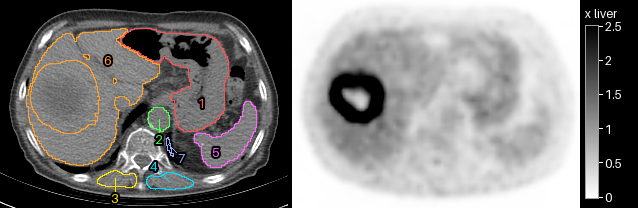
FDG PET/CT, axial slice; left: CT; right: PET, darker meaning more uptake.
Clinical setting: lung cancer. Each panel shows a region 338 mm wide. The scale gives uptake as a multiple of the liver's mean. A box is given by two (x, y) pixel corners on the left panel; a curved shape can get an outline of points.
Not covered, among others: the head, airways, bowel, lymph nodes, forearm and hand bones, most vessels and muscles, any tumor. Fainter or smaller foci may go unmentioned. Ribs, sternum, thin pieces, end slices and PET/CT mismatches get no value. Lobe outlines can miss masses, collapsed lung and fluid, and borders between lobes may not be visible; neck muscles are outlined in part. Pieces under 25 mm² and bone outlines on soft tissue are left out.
Level of the lung bases and upper abdomen.
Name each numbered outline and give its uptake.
1: stomach, mean uptake 0.8 times the liver's
2: aorta, mean uptake 0.8 times the liver's
3: right deep back muscles, mean uptake 0.4 times the liver's
4: left deep back muscles, mean uptake 0.4 times the liver's
5: spleen, mean uptake 0.8 times the liver's
6: liver, mean uptake on this slice 1.0 times the whole liver's mean
7: left lower lobe
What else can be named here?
Right lower lobe: (61, 165)-(87, 172) and (128, 106)-(143, 122) and (98, 165)-(104, 168) and (112, 151)-(116, 158)
Inferior vena cava: (115, 97)-(128, 109)
Vertebra: (122, 129)-(161, 173); mean uptake 0.7 times the liver's
Right ribs: (19, 82)-(24, 99) and (27, 130)-(41, 154) and (72, 174)-(88, 181)
Left ribs: (260, 81)-(266, 99) and (251, 131)-(263, 154) and (159, 154)-(170, 167) and (203, 175)-(223, 182)
Increased uptake in the lower chest or upper abdomen, right of the midline covers (37, 72)-(92, 123) (peak over 2.5 x liver, where the scale ends).